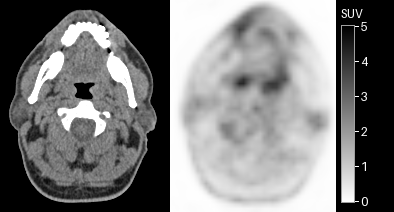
18F-FDG PET/CT, axial view; CT on the left, PET in inverted gray scale on the right.
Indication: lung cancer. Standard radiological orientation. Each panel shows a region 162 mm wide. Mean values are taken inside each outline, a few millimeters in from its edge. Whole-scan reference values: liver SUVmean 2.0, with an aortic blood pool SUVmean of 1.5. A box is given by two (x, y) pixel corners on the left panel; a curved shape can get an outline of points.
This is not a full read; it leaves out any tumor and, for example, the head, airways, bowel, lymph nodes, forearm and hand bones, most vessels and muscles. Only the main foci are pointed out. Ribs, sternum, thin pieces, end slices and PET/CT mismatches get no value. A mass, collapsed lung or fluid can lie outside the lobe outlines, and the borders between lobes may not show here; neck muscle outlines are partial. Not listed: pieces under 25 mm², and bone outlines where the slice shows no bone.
Level of the upper cervical spine.
Cervical vertebra, (58, 102)-(105, 135), SUVmean 2.1.
There is a focus of increased uptake at the level of the upper neck, near the midline, in front of the spine (peak SUV 4.2 in this picture), at (63, 74)-(83, 88). A focus of increased uptake lies at the level of the upper neck, left of the midline, in front of the spine, at (91, 64)-(117, 94); peak SUV 3.9 in this picture. There is a focus of increased uptake at the level of the upper neck, over 4 cm in front of the spine, near the midline (peak SUV 3.8 in this picture), at (63, 13)-(82, 39). There is a focus of increased uptake at the level of the upper neck, over 4 cm in front of the spine (peak SUV 2.8 in this picture), at (93, 31)-(99, 35).